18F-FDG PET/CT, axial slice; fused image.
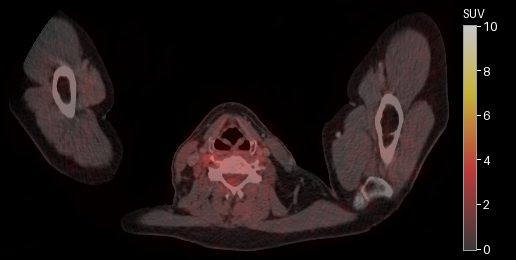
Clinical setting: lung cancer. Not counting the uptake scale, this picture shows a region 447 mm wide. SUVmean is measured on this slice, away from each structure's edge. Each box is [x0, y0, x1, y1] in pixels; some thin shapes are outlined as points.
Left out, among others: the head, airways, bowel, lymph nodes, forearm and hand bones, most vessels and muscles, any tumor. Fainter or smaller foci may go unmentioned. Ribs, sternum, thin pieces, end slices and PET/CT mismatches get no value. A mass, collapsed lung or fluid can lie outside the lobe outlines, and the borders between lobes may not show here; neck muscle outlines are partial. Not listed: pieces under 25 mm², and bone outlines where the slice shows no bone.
The slice passes through the middle of the neck.
The left clavicle is at [354, 190, 365, 207]. Left humerus [375, 94, 402, 166]: mean SUV 0.6. Right humerus [53, 65, 75, 119]: mean SUV 0.6. Left scapula: [363, 177, 392, 200]. Cervical vertebra [209, 157, 263, 196]: mean SUV 1.8.